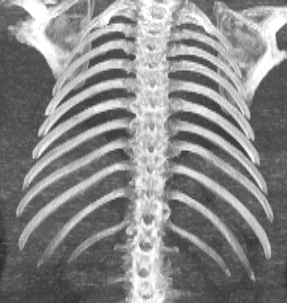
CT, coronal projection of the back half of the rib cage (maximum intensity).
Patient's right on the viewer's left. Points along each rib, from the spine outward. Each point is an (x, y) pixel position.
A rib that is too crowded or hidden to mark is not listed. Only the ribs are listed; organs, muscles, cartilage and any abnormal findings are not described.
Right 1st rib: (131, 4) (107, 20)
Left 1st rib: (189, 8) (206, 18)
Right 2nd rib: (129, 14)
Left 2nd rib: (185, 20)
Right 3rd rib: (124, 28) (103, 30)
Left 3rd rib: (181, 34) (202, 37)
Right 4th rib: (121, 44) (100, 49)
Left 4th rib: (179, 48) (200, 53)
Right 5th rib: (121, 63) (100, 67)
Left 5th rib: (179, 65) (200, 69)
Right 6th rib: (121, 83) (100, 86) (80, 97)
Left 6th rib: (179, 85) (200, 89)
Right 7th rib: (122, 103) (101, 107) (80, 117)
Left 7th rib: (180, 104) (201, 110) (221, 121)
Right 8th rib: (121, 123) (100, 128) (79, 140)
Left 8th rib: (179, 126) (200, 131) (220, 143)
Right 9th rib: (120, 143) (99, 153) (78, 164)
Left 9th rib: (178, 148) (199, 150) (219, 164)
Right 10th rib: (119, 165) (98, 177) (77, 190)
Left 10th rib: (177, 168) (198, 176) (219, 190)
Right 11th rib: (118, 192) (97, 203) (76, 219)
Left 11th rib: (177, 194) (197, 206) (217, 222)
Right 12th rib: (117, 228) (95, 237) (74, 255)
Left 12th rib: (175, 229) (195, 240) (215, 255)